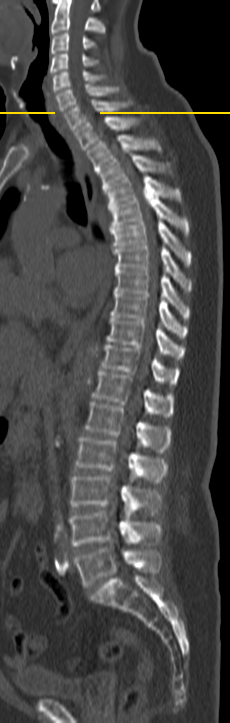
The yellow line on this side view shows where the following axial slice lies.
The slice is at C7.
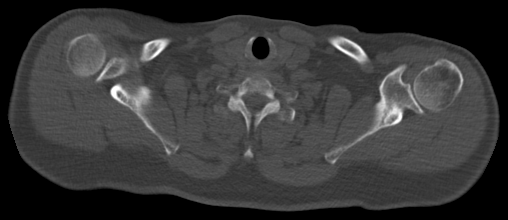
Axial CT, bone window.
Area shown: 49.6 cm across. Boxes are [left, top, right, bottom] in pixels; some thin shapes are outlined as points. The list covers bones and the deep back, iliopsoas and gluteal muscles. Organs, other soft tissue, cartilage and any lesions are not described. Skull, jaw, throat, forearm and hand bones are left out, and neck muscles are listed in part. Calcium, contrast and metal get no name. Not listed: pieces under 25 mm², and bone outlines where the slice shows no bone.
C7: outline 246,78 267,79 275,89 296,92 296,98 288,103 275,91 273,96 279,101 279,109 264,115 255,126 255,113 274,101 259,92 241,95 251,113 248,131 243,113 229,108 231,97 217,91 220,84 240,84. Part of T1: [280, 109, 294, 120] and [215, 104, 225, 112] and [244, 149, 251, 157]. Left clavicle at [328, 36, 369, 66]. Right clavicle: [135, 38, 170, 61]. Left humerus: [412, 59, 463, 111]. Right humerus at [66, 33, 107, 77]. Left scapula: outline 403,64 406,67 401,79 411,85 424,113 407,109 399,123 368,136 331,163 325,153 354,139 371,125 373,107 381,99 379,87 383,78. Right scapula: outline 124,50 131,50 139,61 131,79 136,86 146,86 150,91 153,109 150,114 154,124 177,145 170,154 129,109 111,96 108,80 94,81 108,59. Left paraspinal muscles (part) at [258, 118, 291, 157]. Right paraspinal muscles (part) at [212, 115, 243, 152].